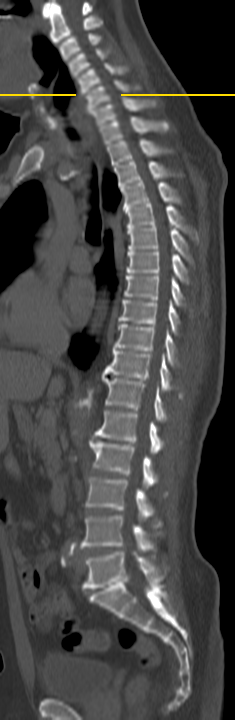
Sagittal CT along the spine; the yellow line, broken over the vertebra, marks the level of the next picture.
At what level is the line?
The slice is at C6.
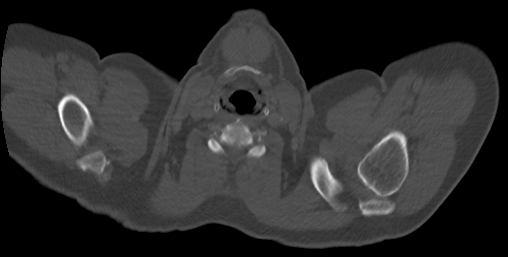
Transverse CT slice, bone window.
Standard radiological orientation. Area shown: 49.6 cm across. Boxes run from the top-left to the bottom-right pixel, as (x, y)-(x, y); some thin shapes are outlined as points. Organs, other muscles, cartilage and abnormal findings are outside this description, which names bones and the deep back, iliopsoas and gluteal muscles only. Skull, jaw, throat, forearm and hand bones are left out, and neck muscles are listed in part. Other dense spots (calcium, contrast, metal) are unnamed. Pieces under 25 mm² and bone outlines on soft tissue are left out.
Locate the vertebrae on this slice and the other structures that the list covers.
| Structure | Location |
|---|---|
| C6 vertebra | (212, 124)-(265, 146) and (248, 145)-(265, 156) and (208, 139)-(222, 152) |
| part of C7 | (214, 141)-(222, 149) |
| left clavicle | (310, 156)-(344, 209) |
| left humerus | (357, 130)-(408, 197) |
| right humerus | (57, 93)-(93, 147) |
| left scapula | (359, 195)-(394, 216) |
| right scapula | (76, 151)-(106, 173) |
| left deep back muscles (part) | (238, 161)-(261, 193) |
| right deep back muscles (part) | (195, 155)-(223, 186) |